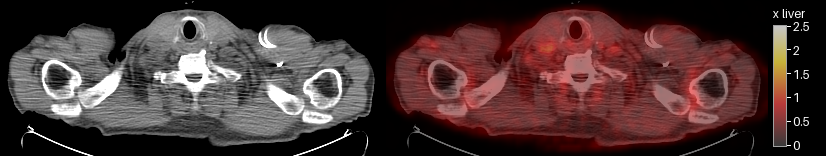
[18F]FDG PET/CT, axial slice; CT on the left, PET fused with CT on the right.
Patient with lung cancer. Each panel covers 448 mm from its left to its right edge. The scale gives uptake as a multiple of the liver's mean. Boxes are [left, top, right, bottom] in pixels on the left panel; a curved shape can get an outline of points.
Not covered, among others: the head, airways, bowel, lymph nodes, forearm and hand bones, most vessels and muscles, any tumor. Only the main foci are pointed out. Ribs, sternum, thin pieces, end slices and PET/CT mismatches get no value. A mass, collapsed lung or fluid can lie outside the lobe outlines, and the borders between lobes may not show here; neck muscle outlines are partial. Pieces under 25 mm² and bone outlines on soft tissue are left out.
Lower neck.
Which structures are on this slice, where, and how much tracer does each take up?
| Structure | Location |
|---|---|
| left thyroid lobe | [207, 32, 211, 38] |
| right thyroid lobe | [169, 31, 173, 41] |
| left deep back muscles (part) | [201, 87, 223, 112] |
| right deep back muscles (part) | [163, 85, 186, 110] |
| left clavicle | [269, 86, 302, 113] |
| right clavicle | [81, 73, 118, 106] |
| left humerus | [304, 68, 341, 110] |
| right humerus | [42, 59, 79, 100] |
| left scapula | [301, 95, 330, 123] |
| right scapula | [53, 80, 86, 114] |
| vertebrae (parts of two levels) | [178, 51, 205, 70] and outline 202,66 224,80 220,83 205,83 197,93 196,100 183,82 161,81 164,73 186,69 192,71 184,74 186,80 193,84 198,83 203,74 194,71 |
| right rib | [155, 72, 161, 77] |
| left rib | [210, 62, 240, 80] |